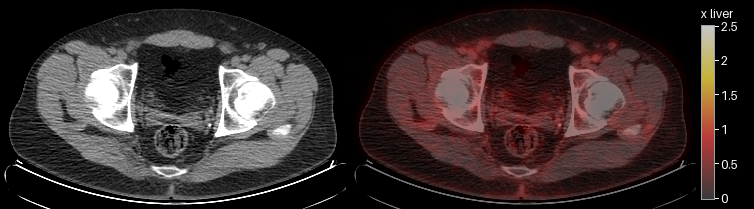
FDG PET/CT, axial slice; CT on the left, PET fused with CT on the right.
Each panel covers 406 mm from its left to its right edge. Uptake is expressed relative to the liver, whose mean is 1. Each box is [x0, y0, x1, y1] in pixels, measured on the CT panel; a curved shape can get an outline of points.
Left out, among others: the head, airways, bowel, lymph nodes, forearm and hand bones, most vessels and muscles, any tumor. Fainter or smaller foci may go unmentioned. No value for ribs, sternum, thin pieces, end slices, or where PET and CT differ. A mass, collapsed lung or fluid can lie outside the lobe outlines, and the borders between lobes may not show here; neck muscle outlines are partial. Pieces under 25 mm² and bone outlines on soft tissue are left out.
Pelvic level.
The left external iliac or femoral artery is at [242, 55, 249, 61]. Right external iliac or femoral artery: [109, 48, 115, 54]. Left external iliac or femoral vein: [230, 57, 239, 65]. Right external iliac or femoral vein: [117, 50, 126, 59]. Left gluteus maximus [190, 139, 290, 181]: mean uptake 0.2 times the liver's. Right gluteus maximus, [59, 129, 146, 178], mean uptake 0.2 times the liver's. The left gluteus medius is at [299, 100, 304, 110]. Right gluteus medius [37, 69, 72, 128]: mean uptake 0.3 times the liver's. Left gluteus minimus at outline 286,82 291,85 289,109 282,118 268,124 267,122 281,103. Right gluteus minimus at [64, 86, 93, 122]. The left iliopsoas is at [245, 56, 275, 75], mean uptake 0.2 times the liver's. Right iliopsoas, [79, 46, 115, 66], mean uptake 0.3 times the liver's. Left hip bone around the acetabulum, [215, 67, 255, 136], mean uptake 0.3 times the liver's. Right hip bone around the acetabulum [89, 64, 136, 131]: mean uptake 0.3 times the liver's. Coccyx or lowest sacrum: [152, 167, 185, 176]. Left femur [234, 82, 274, 120] and [276, 129, 285, 133]: mean uptake 0.1 times the liver's. Right femur: [85, 80, 117, 108].